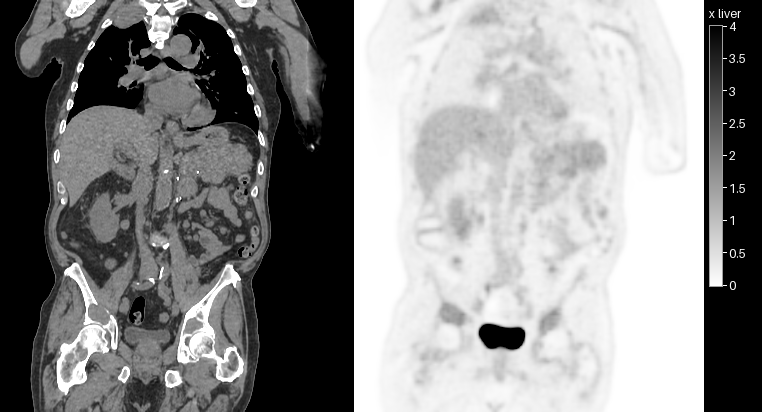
FDG PET/CT, coronal reformat; left: CT; right: PET, darker meaning more uptake.
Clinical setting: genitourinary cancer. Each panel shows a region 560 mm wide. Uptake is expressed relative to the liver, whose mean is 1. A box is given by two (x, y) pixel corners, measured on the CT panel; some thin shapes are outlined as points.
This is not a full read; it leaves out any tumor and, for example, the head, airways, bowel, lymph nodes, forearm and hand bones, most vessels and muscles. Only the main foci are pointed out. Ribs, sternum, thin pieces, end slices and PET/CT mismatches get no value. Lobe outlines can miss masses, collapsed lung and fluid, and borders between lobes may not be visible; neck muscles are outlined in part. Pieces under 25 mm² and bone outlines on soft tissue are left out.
The plane lies in the middle of the trunk.
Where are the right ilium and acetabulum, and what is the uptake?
Outline (73, 262) (77, 262) (89, 291) (95, 299) (99, 309) (98, 319) (102, 320) (108, 315) (112, 315) (114, 318) (117, 325) (116, 348) (108, 348) (106, 351) (107, 333) (95, 327) (86, 327) (84, 324) (86, 305) (79, 283) (69, 275) (64, 275) (64, 271); mean uptake 0.8 times the liver's.
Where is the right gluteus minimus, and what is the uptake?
At (67, 280)-(82, 324); mean uptake 0.3 times the liver's.
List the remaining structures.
Pulmonary artery: (183, 54)-(196, 68) and (131, 70)-(148, 77); mean uptake 0.9 times the liver's
Right lower lobe: (67, 85)-(142, 121); mean uptake 0.4 times the liver's
Liver: (60, 107)-(157, 206); here 1.0 times the whole liver's mean
Right femur: (57, 324)-(107, 393); mean uptake 0.5 times the liver's
Inferior vena cava: (133, 163)-(153, 263) and (144, 111)-(162, 129); mean uptake 0.8 times the liver's
Left atrium: (149, 78)-(194, 113); mean uptake 0.9 times the liver's
Right common iliac vein: (139, 267)-(150, 278); mean uptake 0.8 times the liver's
Aorta: (155, 155)-(171, 212) and (170, 35)-(191, 55); mean uptake 0.9 times the liver's
Left ventricle: (185, 108)-(198, 116)
Urinary bladder: (125, 327)-(169, 344); peak above 4 times the liver's mean, the top of the scale
Left iliac artery: (160, 262)-(171, 292)
Right upper lobe: (80, 22)-(149, 77); mean uptake 0.4 times the liver's
Right middle lobe: (79, 76)-(135, 96); mean uptake 0.3 times the liver's
Left gluteus maximus: (212, 396)-(227, 411); mean uptake 0.2 times the liver's
Gallbladder: (114, 166)-(117, 171)
Right iliopsoas: (85, 262)-(130, 319); mean uptake 0.3 times the liver's
Right iliac vein: (120, 302)-(128, 311)
Portal and splenic vein: (120, 150)-(136, 160)
Right scapula: (66, 0)-(95, 17); mean uptake 0.8 times the liver's
Left upper lobe: (173, 15)-(254, 116); mean uptake 0.4 times the liver's
Left scapula: (235, 0)-(255, 6); mean uptake 0.5 times the liver's
Left gluteus minimus: (209, 292)-(225, 344); mean uptake 0.2 times the liver's
Stomach: (175, 126)-(227, 151); mean uptake 0.7 times the liver's
Right inferior pubic (ischiopubic) ramus: (119, 367)-(129, 382); mean uptake 0.6 times the liver's
Right ribs: (102, 19)-(111, 27) and (88, 41)-(93, 49) and (78, 63)-(83, 72) and (71, 82)-(77, 90) and (67, 98)-(72, 109) and (60, 120)-(66, 132) and (54, 150)-(59, 162) and (58, 182)-(63, 193) and (61, 198)-(63, 203)
Left ribs: (206, 12)-(217, 20) and (172, 18)-(177, 22) and (227, 29)-(234, 37) and (234, 45)-(241, 53) and (242, 66)-(247, 74) and (247, 84)-(253, 93) and (254, 106)-(260, 116) and (258, 130)-(264, 144) and (258, 163)-(263, 173) and (252, 188)-(256, 195)
Right kidney: (90, 195)-(118, 242); mean uptake 1.1 times the liver's
Right atrium: (147, 104)-(162, 115); mean uptake 0.9 times the liver's
Left common iliac vein: (151, 265)-(157, 276)
Vertebrae (parts of three levels): (139, 0)-(159, 11) and (165, 0)-(186, 12) and (148, 10)-(170, 34) and (149, 34)-(167, 47); mean uptake 0.6 times the liver's
Left gluteus medius: (225, 286)-(240, 342); mean uptake 0.2 times the liver's
Left iliac vein: (172, 302)-(178, 316) and (159, 282)-(165, 292)
Left femur: (190, 333)-(243, 382); mean uptake 0.3 times the liver's
Left inferior pubic (ischiopubic) ramus and ischium: (165, 369)-(180, 386); mean uptake 0.6 times the liver's
Myocardium: (181, 101)-(213, 127); mean uptake 1.0 times the liver's
Right iliac artery: (131, 277)-(154, 289) and (122, 298)-(128, 301)
Left lower lobe: (213, 103)-(258, 134) and (189, 130)-(193, 131); mean uptake 0.2 times the liver's
Right gluteus medius: (49, 289)-(70, 339); mean uptake 0.2 times the liver's
Pancreas: (180, 155)-(198, 175); mean uptake 1.1 times the liver's
Left ilium and acetabulum: outline (227, 264) (232, 265) (233, 270) (240, 277) (240, 281) (236, 282) (235, 285) (231, 282) (227, 283) (218, 290) (212, 299) (206, 318) (214, 335) (212, 338) (200, 336) (193, 341) (186, 341) (185, 345) (198, 358) (195, 361) (181, 363) (178, 361) (178, 345) (185, 315) (192, 306) (199, 302) (208, 292) (212, 291); mean uptake 0.9 times the liver's
Left iliopsoas: (171, 235)-(221, 308); mean uptake 0.2 times the liver's